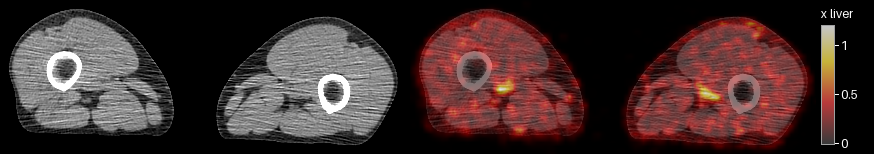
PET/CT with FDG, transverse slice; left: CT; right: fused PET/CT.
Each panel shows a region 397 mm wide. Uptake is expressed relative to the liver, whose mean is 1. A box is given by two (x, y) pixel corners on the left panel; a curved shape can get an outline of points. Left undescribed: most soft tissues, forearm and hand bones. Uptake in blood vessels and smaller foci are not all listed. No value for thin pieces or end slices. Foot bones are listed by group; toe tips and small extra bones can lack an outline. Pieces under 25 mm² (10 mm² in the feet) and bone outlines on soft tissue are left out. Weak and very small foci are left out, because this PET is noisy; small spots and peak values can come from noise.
Thigh level.
Left femur (318, 73)-(350, 113): mean uptake 0.1 times the liver's. Right femur, (46, 51)-(81, 91), mean uptake 0.1 times the liver's.